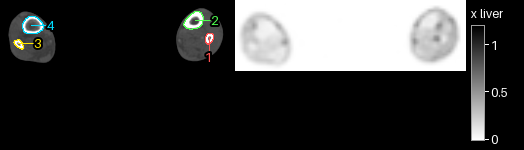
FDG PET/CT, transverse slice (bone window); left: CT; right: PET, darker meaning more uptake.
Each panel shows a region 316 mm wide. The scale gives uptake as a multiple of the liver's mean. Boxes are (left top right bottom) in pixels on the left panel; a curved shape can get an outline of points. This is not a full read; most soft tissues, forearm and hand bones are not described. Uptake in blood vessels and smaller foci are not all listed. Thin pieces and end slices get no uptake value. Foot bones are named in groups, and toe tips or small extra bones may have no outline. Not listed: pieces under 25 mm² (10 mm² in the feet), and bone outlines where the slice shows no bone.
The slice passes through the lower legs.
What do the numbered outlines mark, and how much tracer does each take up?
1: left fibula
2: left tibia, mean uptake 0.1 times the liver's
3: right fibula
4: right tibia, mean uptake 0.1 times the liver's